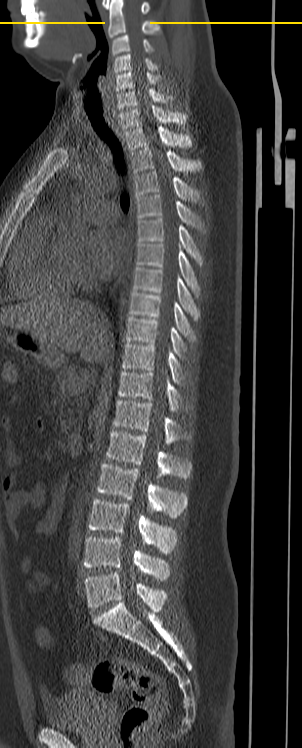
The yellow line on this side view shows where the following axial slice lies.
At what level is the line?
The slice is at C2.
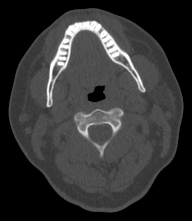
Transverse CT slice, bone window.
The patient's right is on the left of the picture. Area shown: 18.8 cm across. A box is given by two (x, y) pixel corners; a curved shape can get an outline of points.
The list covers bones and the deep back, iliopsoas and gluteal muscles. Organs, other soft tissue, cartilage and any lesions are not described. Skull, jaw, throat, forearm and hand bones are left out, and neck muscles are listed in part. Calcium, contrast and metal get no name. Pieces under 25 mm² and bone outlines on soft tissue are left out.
C2 vertebra at (74, 107)-(122, 137) and (95, 143)-(107, 154).